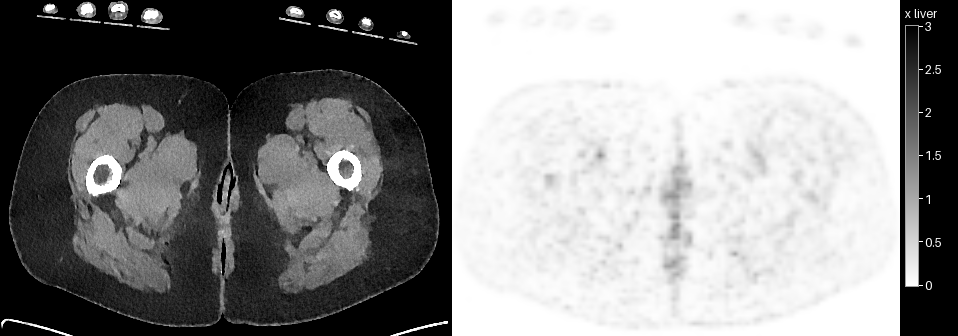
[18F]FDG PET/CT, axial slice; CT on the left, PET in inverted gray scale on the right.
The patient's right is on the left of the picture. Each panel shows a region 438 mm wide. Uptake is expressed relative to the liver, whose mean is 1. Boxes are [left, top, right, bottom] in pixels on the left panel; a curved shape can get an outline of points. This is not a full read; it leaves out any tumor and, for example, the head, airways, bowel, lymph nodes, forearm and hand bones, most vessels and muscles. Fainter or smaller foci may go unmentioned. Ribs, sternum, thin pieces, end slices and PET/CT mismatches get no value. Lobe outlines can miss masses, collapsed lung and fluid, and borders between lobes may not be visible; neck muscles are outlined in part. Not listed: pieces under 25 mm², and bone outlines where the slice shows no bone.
Upper thighs.
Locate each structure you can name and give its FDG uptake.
[{"structure": "left gluteus maximus", "location": "[284, 209, 366, 288]", "uptake": "mean uptake 0.2 times the liver's"}, {"structure": "right gluteus maximus", "location": "[77, 212, 166, 288]", "uptake": "mean uptake 0.2 times the liver's"}, {"structure": "left femur", "location": "[327, 148, 362, 189]", "uptake": "mean uptake 0.2 times the liver's"}, {"structure": "right femur", "location": "[86, 153, 121, 193]", "uptake": "mean uptake 0.3 times the liver's"}]